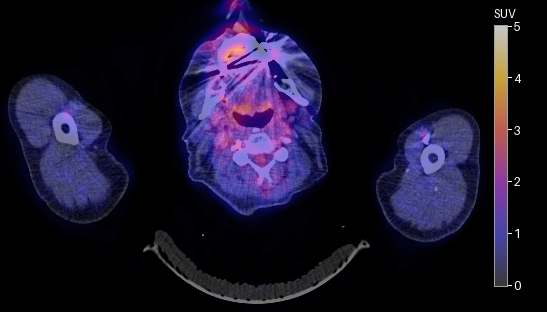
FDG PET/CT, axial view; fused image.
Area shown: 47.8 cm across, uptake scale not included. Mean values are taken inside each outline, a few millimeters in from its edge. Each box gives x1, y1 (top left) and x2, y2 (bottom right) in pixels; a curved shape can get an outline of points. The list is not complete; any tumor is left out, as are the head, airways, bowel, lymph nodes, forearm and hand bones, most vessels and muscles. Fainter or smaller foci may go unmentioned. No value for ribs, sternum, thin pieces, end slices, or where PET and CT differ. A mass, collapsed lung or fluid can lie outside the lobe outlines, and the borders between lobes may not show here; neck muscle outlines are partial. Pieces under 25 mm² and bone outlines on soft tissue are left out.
Level of the middle cervical spine.
The left humerus is at x1=421 y1=145 x2=443 y2=174, SUVmean 0.8. Right humerus x1=54 y1=113 x2=78 y2=145: SUVmean 0.7. The cervical vertebrae (parts of two levels) are at x1=231 y1=133 x2=271 y2=165 and x1=281 y1=138 x2=290 y2=143 and x1=275 y1=147 x2=287 y2=160 and x1=251 y1=161 x2=273 y2=182, SUVmean 1.2.